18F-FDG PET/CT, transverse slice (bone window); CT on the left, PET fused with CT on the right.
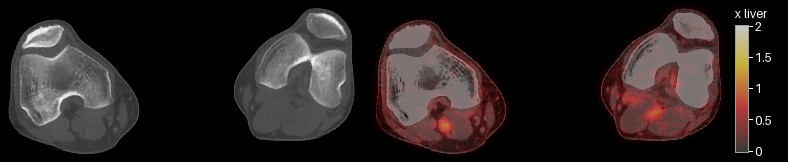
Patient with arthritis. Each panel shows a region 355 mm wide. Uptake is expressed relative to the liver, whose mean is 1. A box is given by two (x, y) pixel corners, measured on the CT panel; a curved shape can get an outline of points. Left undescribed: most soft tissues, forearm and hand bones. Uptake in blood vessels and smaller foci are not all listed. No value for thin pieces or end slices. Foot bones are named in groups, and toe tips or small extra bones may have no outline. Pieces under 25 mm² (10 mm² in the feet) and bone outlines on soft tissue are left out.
Level of the knees.
The left femur is at (256, 32)-(346, 107), mean uptake 0.1 times the liver's. Right femur, (20, 45)-(111, 125), mean uptake 0.1 times the liver's. The left patella is at (307, 12)-(346, 39), mean uptake 0.1 times the liver's. The right patella is at (23, 25)-(63, 48), mean uptake 0.1 times the liver's.